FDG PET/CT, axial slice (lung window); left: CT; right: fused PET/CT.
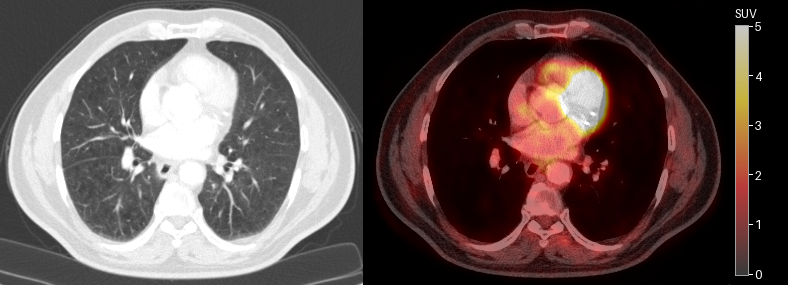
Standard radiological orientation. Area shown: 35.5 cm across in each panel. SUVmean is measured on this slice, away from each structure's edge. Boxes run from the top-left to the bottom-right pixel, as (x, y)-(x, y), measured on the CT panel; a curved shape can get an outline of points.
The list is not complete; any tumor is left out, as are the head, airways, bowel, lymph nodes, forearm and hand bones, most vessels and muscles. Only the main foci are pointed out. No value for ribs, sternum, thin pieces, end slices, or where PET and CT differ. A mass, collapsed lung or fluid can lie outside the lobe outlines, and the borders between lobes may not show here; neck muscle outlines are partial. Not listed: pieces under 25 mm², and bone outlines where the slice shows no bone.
Thoracic level.
Anatomy and uptake:
Left lower lobe: (199, 152)-(296, 240); SUVmean about 0.4
Right lower lobe: (63, 146)-(164, 240); SUVmean about 0.3
Right middle lobe: (60, 38)-(187, 167); SUVmean about 0.3
Left upper lobe: (206, 40)-(299, 159); SUVmean about 0.4
Right upper lobe: (96, 41)-(147, 68)
Myocardium: (194, 69)-(239, 125); over SUV 5, where the scale ends
Left atrium: (151, 117)-(216, 159); SUVmean about 2.1
Right atrium: (136, 77)-(161, 125); SUVmean about 1.6
Left ventricle: (194, 100)-(216, 119)
Right ventricle: (165, 52)-(221, 91); SUVmean about 2.3
Aorta: (163, 89)-(195, 123) and (179, 161)-(204, 183); SUVmean about 2.0
Left deep back muscles: (182, 235)-(219, 259); SUVmean about 1.2
Right deep back muscles: (139, 235)-(172, 257); SUVmean about 0.7
Sternum: (166, 24)-(200, 37)
Vertebrae (parts of three levels): (160, 189)-(184, 214) and (162, 220)-(172, 227) and (185, 221)-(195, 228) and (162, 228)-(195, 239) and (173, 240)-(179, 245)
Right ribs: (69, 61)-(90, 88) and (54, 114)-(62, 139) and (57, 166)-(65, 202) and outline (156, 210) (161, 220) (152, 234) (138, 247) (130, 250) (114, 250) (100, 245) (103, 243) (111, 246) (124, 245) (140, 237) (154, 222)
Left ribs: (280, 64)-(299, 94) and (300, 124)-(307, 148) and (290, 169)-(299, 204) and outline (199, 212) (206, 227) (221, 240) (237, 246) (255, 245) (245, 250) (226, 250) (219, 247) (197, 225) (195, 217)